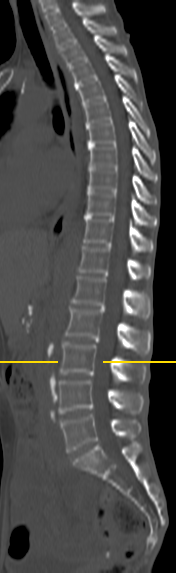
Sagittal CT along the spine; the yellow line, broken over the vertebra, marks the level of the next picture.
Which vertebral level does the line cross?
The slice is at L3.
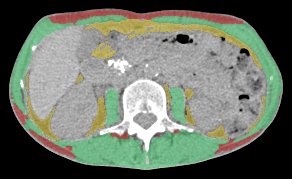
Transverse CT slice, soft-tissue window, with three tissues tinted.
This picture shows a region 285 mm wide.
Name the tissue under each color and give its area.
Green: skeletal muscle, 84 cm²
Red: subcutaneous fat, 19 cm²
Yellow: visceral fat, 28 cm²